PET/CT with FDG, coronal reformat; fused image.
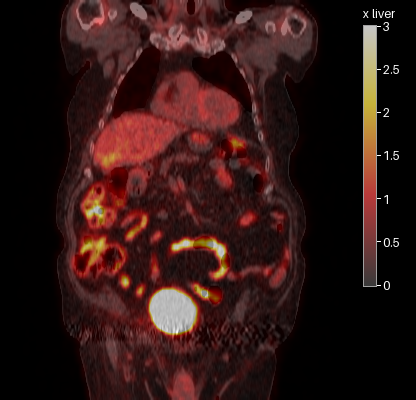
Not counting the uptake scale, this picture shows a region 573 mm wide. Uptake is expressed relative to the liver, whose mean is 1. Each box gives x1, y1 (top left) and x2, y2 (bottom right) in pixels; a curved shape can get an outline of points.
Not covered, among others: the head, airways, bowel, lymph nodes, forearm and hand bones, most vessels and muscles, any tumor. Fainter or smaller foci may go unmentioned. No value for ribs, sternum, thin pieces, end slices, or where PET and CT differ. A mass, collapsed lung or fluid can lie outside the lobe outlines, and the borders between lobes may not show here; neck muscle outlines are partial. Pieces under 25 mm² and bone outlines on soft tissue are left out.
The plane lies in the front part of the trunk.
On this slice:
- Urinary bladder: x1=149 y1=291 x2=193 y2=333; peak above 3 times the liver's mean, the top of the scale
- Gallbladder: x1=101 y1=162 x2=113 y2=171
- Liver: x1=93 y1=116 x2=185 y2=168; mean uptake on this slice 1.0 times the whole liver's mean
- Right middle lobe: x1=114 y1=91 x2=148 y2=115; mean uptake 0.2 times the liver's
- Left upper lobe: x1=193 y1=53 x2=250 y2=108; mean uptake 0.2 times the liver's
- Right upper lobe: x1=120 y1=50 x2=159 y2=90; mean uptake 0.2 times the liver's
- Pancreas: x1=160 y1=153 x2=198 y2=174; mean uptake 0.5 times the liver's
- Stomach: x1=187 y1=134 x2=212 y2=152; mean uptake 0.7 times the liver's
- Myocardium: outline 209,87 214,87 215,91 224,91 225,94 233,97 237,103 237,121 231,127 227,127 226,130 208,130 207,127 200,127 191,115 191,100 198,91 208,91; mean uptake 0.7 times the liver's
- Right atrium: x1=150 y1=91 x2=167 y2=115; mean uptake 0.6 times the liver's
- Left ventricle: x1=201 y1=94 x2=233 y2=124; mean uptake 0.7 times the liver's
- Right ventricle: x1=165 y1=81 x2=199 y2=127; mean uptake 0.7 times the liver's
- Portal and splenic vein: x1=138 y1=147 x2=141 y2=149
- Pulmonary artery: x1=176 y1=75 x2=194 y2=83; mean uptake 0.7 times the liver's
- Left clavicle: x1=197 y1=28 x2=207 y2=43 and x1=236 y1=12 x2=250 y2=24
- Right clavicle: x1=168 y1=25 x2=181 y2=40 and x1=131 y1=3 x2=145 y2=18; mean uptake 0.4 times the liver's
- Left humerus: x1=281 y1=16 x2=305 y2=36; mean uptake 0.2 times the liver's
- Right humerus: x1=76 y1=0 x2=103 y2=30; mean uptake 0.3 times the liver's
- Left scapula: x1=266 y1=22 x2=274 y2=30
- Right scapula: x1=108 y1=9 x2=115 y2=18
- Sternum: x1=190 y1=41 x2=202 y2=52 and x1=173 y1=41 x2=183 y2=49
- Right ribs: x1=150 y1=34 x2=162 y2=46 and x1=136 y1=50 x2=141 y2=58 and x1=127 y1=62 x2=132 y2=71 and x1=118 y1=75 x2=123 y2=83 and x1=111 y1=91 x2=116 y2=96 and x1=107 y1=103 x2=111 y2=111 and x1=99 y1=119 x2=102 y2=127 and x1=90 y1=144 x2=93 y2=152
- Left ribs: x1=216 y1=41 x2=224 y2=49 and x1=232 y1=56 x2=236 y2=61 and x1=240 y1=69 x2=244 y2=77 and x1=248 y1=84 x2=252 y2=93 and x1=252 y1=103 x2=255 y2=111 and x1=254 y1=116 x2=257 y2=124 and x1=258 y1=131 x2=262 y2=140 and x1=266 y1=156 x2=268 y2=171
There is increased uptake outside the named organs at x1=196 y1=241 x2=224 y2=258, x1=86 y1=200 x2=103 y2=221, x1=195 y1=287 x2=209 y2=296, x1=82 y1=241 x2=91 y2=252 and x1=217 y1=266 x2=224 y2=277 (brightest of these: peak above 3 times the liver's mean, the top of the scale). Uptake is also increased at x1=172 y1=241 x2=193 y2=249 (peak above 3 times the liver's mean, the top of the scale).